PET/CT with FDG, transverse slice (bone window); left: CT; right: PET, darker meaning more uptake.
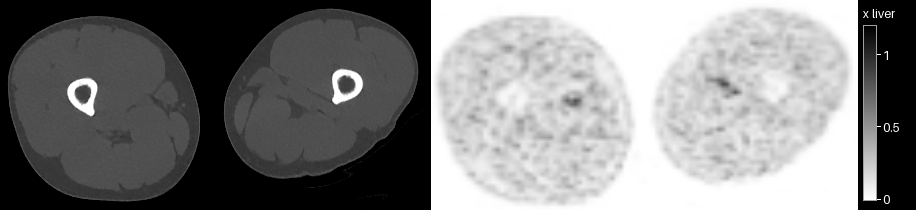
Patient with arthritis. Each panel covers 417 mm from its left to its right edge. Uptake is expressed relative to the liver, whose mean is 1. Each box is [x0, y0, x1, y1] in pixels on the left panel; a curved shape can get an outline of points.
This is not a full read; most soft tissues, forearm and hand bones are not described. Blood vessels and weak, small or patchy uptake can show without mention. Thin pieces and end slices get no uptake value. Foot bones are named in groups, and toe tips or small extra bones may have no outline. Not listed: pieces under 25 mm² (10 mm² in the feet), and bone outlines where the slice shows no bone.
Thigh level.
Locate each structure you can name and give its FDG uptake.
Left femur, [331, 68, 364, 103], mean uptake 0.1 times the liver's. Right femur [67, 75, 98, 116]: mean uptake 0.1 times the liver's.